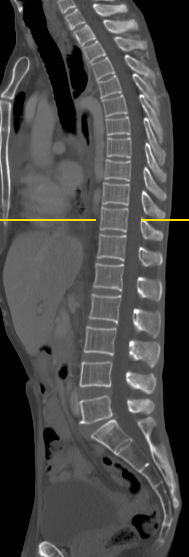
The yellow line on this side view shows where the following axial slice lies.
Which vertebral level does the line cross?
The line runs through the body of T11.
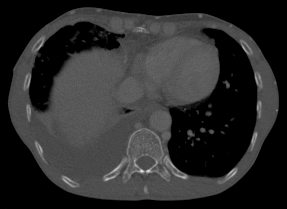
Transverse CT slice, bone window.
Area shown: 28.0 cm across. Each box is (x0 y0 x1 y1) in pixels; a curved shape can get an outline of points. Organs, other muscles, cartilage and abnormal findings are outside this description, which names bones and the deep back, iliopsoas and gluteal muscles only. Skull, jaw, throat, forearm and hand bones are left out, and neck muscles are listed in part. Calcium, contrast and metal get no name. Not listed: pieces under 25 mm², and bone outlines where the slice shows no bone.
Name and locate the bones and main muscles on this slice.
[{"structure": "T11", "location": "(122 128 169 181)"}, {"structure": "left rib 6", "location": "(241 40 252 53)"}, {"structure": "left rib 7", "location": "(254 73 261 89)"}, {"structure": "left rib 8", "location": "(257 100 261 116)"}, {"structure": "left rib 9", "location": "(251 133 256 149)"}, {"structure": "left rib 10", "location": "(219 168 236 183)"}, {"structure": "left rib 11", "location": "(164 156 188 178)"}, {"structure": "right rib 6", "location": "(33 36 44 50)"}, {"structure": "right rib 7", "location": "(23 73 30 89)"}, {"structure": "right rib 8", "location": "(27 104 30 119)"}, {"structure": "right rib 9", "location": "(34 140 46 161)"}, {"structure": "right rib 10", "location": "(62 176 78 186)"}, {"structure": "right rib 11", "location": "(102 159 125 180)"}, {"structure": "sternum", "location": "(137 27 144 31)"}, {"structure": "left paraspinal muscles", "location": "(150 177 201 196)"}, {"structure": "right paraspinal muscles", "location": "(99 177 141 195)"}]